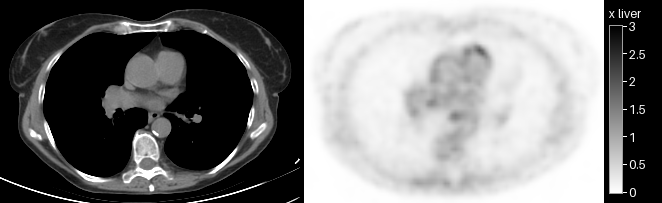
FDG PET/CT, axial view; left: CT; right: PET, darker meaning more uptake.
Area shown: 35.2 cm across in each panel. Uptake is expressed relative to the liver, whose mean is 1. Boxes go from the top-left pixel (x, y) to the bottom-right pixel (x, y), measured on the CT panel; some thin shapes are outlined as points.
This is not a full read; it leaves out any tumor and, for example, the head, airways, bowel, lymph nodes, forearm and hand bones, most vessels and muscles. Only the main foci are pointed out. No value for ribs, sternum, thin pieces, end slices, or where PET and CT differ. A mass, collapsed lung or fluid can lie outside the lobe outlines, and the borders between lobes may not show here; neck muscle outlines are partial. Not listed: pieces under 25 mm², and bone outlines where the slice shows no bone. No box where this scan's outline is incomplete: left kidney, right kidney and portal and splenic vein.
Thoracic level.
The lower lobe of the left lung is at (165, 90) to (252, 169) and (169, 105) to (184, 111), about 0.2 x liver. Lower lobe of the right lung, (44, 105) to (146, 177), about 0.2 x liver. Middle lobe of the right lung at (55, 78) to (107, 107). The upper lobe of the left lung is at (161, 30) to (251, 111), about 0.2 x liver. Upper lobe of the right lung (44, 33) to (155, 109): about 0.2 x liver. Left atrium: (148, 100) to (159, 106). Aorta, (126, 55) to (156, 87) and (151, 117) to (171, 137), about 0.8 x liver. The pulmonary trunk is at (157, 53) to (184, 83), about 0.9 x liver. The pulmonary artery is at (109, 95) to (133, 108) and (196, 116) to (200, 121). Left paraspinal muscles: (154, 176) to (189, 189). Right paraspinal muscles: (117, 178) to (146, 191). Left scapula: (252, 124) to (265, 137). Right scapula: (31, 130) to (40, 138). Sternum at (126, 22) to (167, 32). The vertebra is at (133, 134) to (159, 162) and (123, 167) to (172, 182), about 0.9 x liver. Right ribs: (47, 54) to (59, 69) and (38, 85) to (43, 102) and (45, 122) to (55, 149) and (77, 171) to (107, 181). The left ribs are at (238, 54) to (249, 68) and (251, 80) to (257, 93) and (247, 108) to (253, 127) and (209, 149) to (236, 173).